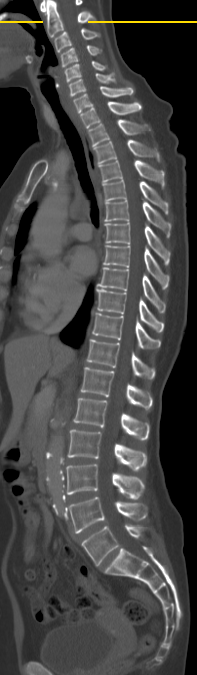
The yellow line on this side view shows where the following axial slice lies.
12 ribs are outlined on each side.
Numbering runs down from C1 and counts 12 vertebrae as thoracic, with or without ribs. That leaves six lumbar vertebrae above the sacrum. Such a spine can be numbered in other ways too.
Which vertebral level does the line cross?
Level: C2.
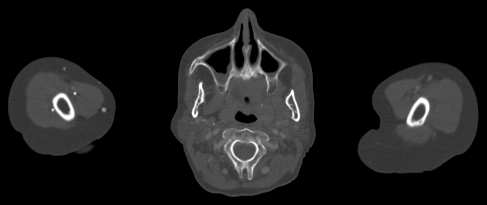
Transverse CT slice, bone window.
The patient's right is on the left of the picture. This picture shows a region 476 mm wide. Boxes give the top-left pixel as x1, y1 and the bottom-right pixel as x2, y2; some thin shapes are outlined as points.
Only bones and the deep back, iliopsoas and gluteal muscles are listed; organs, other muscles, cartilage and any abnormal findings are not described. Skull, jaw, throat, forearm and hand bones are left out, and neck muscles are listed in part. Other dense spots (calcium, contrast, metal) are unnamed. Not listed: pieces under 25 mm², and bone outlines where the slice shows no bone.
The C2 vertebra is at x1=223 y1=128 x2=268 y2=179. Left humerus: x1=406 y1=96 x2=429 y2=128. Right humerus at x1=52 y1=92 x2=75 y2=122.